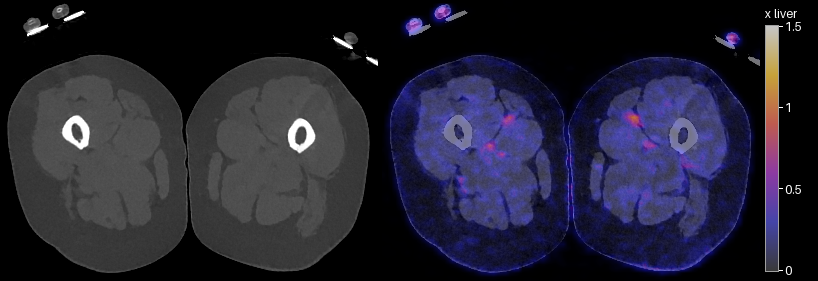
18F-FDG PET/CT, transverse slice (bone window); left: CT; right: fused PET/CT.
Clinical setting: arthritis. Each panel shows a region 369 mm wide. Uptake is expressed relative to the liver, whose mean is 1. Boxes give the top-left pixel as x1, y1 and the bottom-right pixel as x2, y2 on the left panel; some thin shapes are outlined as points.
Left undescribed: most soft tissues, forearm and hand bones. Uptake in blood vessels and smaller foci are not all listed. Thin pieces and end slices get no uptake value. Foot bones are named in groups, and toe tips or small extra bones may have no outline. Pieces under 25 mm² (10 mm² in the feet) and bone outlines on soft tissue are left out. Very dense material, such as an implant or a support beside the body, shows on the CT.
Thigh level.
On this slice:
Left femur: x1=288 y1=116 x2=316 y2=153; mean uptake 0.1 times the liver's
Right femur: x1=60 y1=112 x2=90 y2=148; mean uptake 0.1 times the liver's